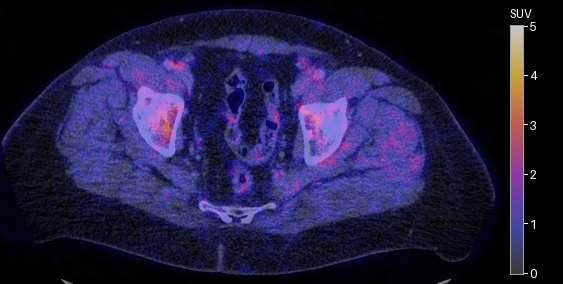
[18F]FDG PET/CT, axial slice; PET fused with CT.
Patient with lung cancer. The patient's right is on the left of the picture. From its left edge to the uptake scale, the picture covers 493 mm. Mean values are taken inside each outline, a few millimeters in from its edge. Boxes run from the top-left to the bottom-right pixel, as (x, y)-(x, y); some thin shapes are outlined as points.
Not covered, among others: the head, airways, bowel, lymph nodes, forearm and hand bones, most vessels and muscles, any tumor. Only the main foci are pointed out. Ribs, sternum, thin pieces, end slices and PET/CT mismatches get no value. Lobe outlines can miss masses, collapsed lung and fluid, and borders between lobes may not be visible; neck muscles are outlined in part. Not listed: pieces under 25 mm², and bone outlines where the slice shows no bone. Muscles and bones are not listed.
Pelvis.
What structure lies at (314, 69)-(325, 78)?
Left external iliac or femoral artery.
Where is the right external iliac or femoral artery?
At (163, 59)-(173, 69).
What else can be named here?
Left external iliac or femoral vein: (292, 73)-(311, 97); SUVmean about 1.4
Right external iliac or femoral vein: (174, 64)-(193, 85); SUVmean about 1.2